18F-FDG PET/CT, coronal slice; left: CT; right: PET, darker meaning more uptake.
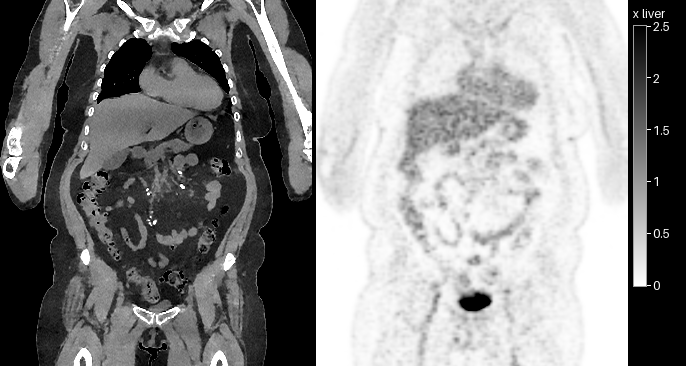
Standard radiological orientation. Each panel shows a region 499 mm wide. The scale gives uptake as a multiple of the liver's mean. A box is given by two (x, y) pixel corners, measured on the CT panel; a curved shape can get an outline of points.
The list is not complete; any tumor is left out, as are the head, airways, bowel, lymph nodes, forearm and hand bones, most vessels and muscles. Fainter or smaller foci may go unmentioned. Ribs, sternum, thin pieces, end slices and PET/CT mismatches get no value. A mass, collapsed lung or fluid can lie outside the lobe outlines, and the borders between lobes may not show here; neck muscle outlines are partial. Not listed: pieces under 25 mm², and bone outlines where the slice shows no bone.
The plane lies in the middle of the trunk.
| Structure | Location | Uptake |
|---|---|---|
| urinary bladder | (151, 301)-(170, 311) | peak above 2.5 times the liver's mean, the top of the scale |
| gallbladder | (102, 149)-(126, 169) | mean uptake 0.2 times the liver's |
| liver | (79, 94)-(195, 176) | mean uptake on this slice 1.0 times the whole liver's mean |
| right middle lobe | (97, 64)-(143, 100) | mean uptake 0.2 times the liver's |
| left upper lobe | outline (194, 39) (204, 42) (217, 55) (223, 67) (225, 79) (228, 82) (228, 91) (209, 71) (187, 56) (175, 53) (172, 49) (173, 42) (181, 44) | mean uptake 0.2 times the liver's |
| right upper lobe | (107, 37)-(151, 64) | mean uptake 0.2 times the liver's |
| pancreas | outline (175, 137) (191, 145) (187, 149) (177, 151) (168, 146) (158, 158) (151, 162) (151, 165) (146, 164) (145, 156) (147, 151) (161, 142) | mean uptake 0.6 times the liver's |
| stomach | (184, 117)-(212, 143) | mean uptake 0.8 times the liver's |
| myocardium | outline (195, 75) (208, 75) (217, 82) (222, 98) (215, 108) (206, 110) (194, 108) (185, 100) (183, 86) (185, 82) | mean uptake 0.7 times the liver's |
| right atrium | (139, 65)-(168, 95) | mean uptake 0.9 times the liver's |
| left ventricle | (192, 80)-(217, 105) | mean uptake 0.9 times the liver's |
| right ventricle | (159, 59)-(196, 106) | mean uptake 0.8 times the liver's |
| left external iliac or femoral artery | (188, 284)-(192, 291) | - |
| right external iliac or femoral artery | (119, 281)-(121, 288) | - |
| left external iliac or femoral vein | (185, 291)-(191, 306) | - |
| right external iliac or femoral vein | (117, 289)-(123, 306) | - |
| left iliopsoas | (193, 255)-(220, 329) | mean uptake 0.2 times the liver's |
| right iliopsoas | (90, 259)-(118, 321) | mean uptake 0.2 times the liver's |
| left pubic bone | (155, 307)-(179, 325) | mean uptake 0.6 times the liver's |
| left ilium | (223, 252)-(234, 270) | mean uptake 0.3 times the liver's |
| right pubic bone | (133, 305)-(153, 324) | mean uptake 0.6 times the liver's |
| right ilium | (80, 249)-(89, 264) | - |
| left clavicle | (174, 17)-(189, 30) and (200, 0)-(212, 9) | mean uptake 0.4 times the liver's |
| right clavicle | outline (118, 0) (125, 1) (135, 15) (153, 20) (151, 30) (145, 30) (139, 20) (121, 8) | mean uptake 0.4 times the liver's |
| left femur | (210, 350)-(228, 365) | mean uptake 0.1 times the liver's |
| right femur | (74, 347)-(90, 365) | mean uptake 0.2 times the liver's |
| left humerus | outline (247, 0) (263, 0) (263, 11) (281, 50) (282, 59) (291, 84) (298, 98) (311, 114) (311, 146) (305, 146) (304, 144) (306, 136) (294, 96) (285, 76) (278, 68) (271, 54) (255, 10) | mean uptake 0.2 times the liver's |
| right humerus | (7, 126)-(20, 154) and (63, 0)-(84, 28) | mean uptake 0.2 times the liver's |
| sternum | (149, 29)-(178, 39) | - |
| right ribs | (133, 30)-(138, 36) and (119, 39)-(125, 45) and (108, 51)-(112, 58) and (100, 64)-(104, 70) and (97, 79)-(101, 85) and (93, 92)-(96, 99) and (88, 107)-(93, 115) and (84, 125)-(87, 134) and (82, 141)-(86, 149) | - |
| left ribs | (188, 31)-(195, 40) and (200, 37)-(208, 44) and (216, 49)-(220, 55) and (223, 64)-(227, 70) and (228, 79)-(231, 86) and (232, 96)-(235, 104) and (235, 112)-(238, 119) and (236, 131)-(239, 140) and (236, 147)-(241, 156) | - |
On PET there is increased uptake at (143, 292)-(174, 310), in or next to the urinary bladder (peak above 2.5 times the liver's mean, the top of the scale). The bladder's uptake reaches beyond its CT outline.